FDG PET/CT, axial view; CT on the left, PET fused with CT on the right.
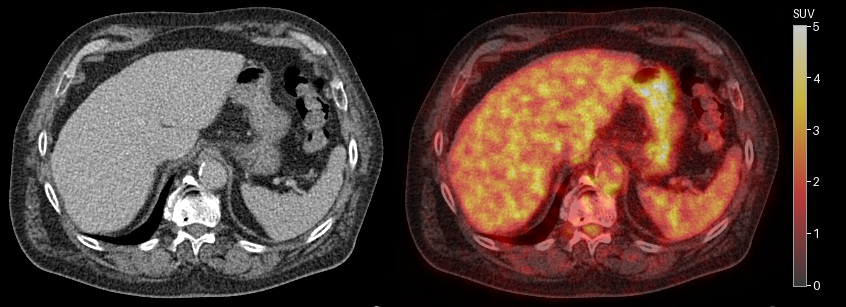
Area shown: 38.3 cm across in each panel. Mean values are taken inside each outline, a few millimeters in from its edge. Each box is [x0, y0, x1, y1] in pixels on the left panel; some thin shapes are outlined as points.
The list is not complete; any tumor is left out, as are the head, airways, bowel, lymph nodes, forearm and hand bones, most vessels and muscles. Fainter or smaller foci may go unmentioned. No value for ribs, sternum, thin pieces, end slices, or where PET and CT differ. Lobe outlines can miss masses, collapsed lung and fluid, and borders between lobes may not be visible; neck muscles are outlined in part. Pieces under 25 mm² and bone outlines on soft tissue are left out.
Lower chest and upper abdomen.
[{"structure": "liver", "location": "[50, 49, 244, 232]", "uptake": "mean SUV 2.6"}, {"structure": "lower lobe of the right lung", "location": "outline 170,180 160,219 152,233 143,241 130,244 110,241 129,236 150,218"}, {"structure": "spleen", "location": "[241, 146, 346, 241]", "uptake": "mean SUV 2.4, similar to the liver"}, {"structure": "stomach with its contents", "location": "[228, 63, 289, 173]", "uptake": "mean SUV 3.2; in or next to it: peak above the display maximum of SUV 5"}, {"structure": "aorta", "location": "[199, 160, 226, 187]", "uptake": "mean SUV 2.2, below the liver"}, {"structure": "IVC", "location": "[151, 146, 175, 162]", "uptake": "mean SUV 2.1, below the liver"}, {"structure": "portal or splenic vein", "location": "[285, 179, 297, 189]"}, {"structure": "left paraspinal muscles", "location": "[202, 243, 267, 273]", "uptake": "mean SUV 0.8"}, {"structure": "right paraspinal muscles", "location": "[119, 245, 190, 273]", "uptake": "mean SUV 0.8"}, {"structure": "vertebra", "location": "[173, 200, 220, 225] and outline 179,234 187,234 193,239 198,239 207,234 208,236 214,236 214,241 202,242 197,253 193,250 189,239 182,239 175,245 175,249 171,249", "uptake": "mean SUV 1.7"}, {"structure": "right ribs", "location": "[56, 71, 70, 93] and [39, 130, 46, 153] and [45, 182, 58, 210] and [78, 234, 101, 249] and [139, 239, 157, 249]"}, {"structure": "left ribs", "location": "[335, 82, 346, 109] and [350, 139, 357, 164] and [308, 217, 332, 241] and [241, 242, 264, 252]"}]